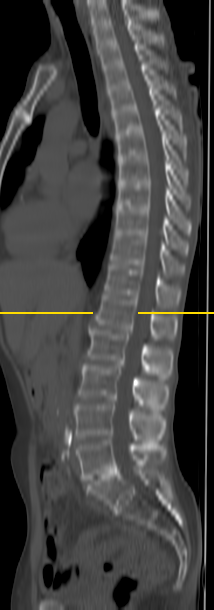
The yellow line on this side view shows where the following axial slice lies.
The line runs through the body of L1.
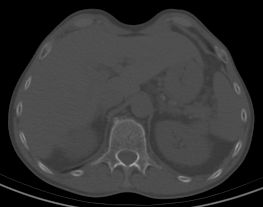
CT, axial slice, bone window.
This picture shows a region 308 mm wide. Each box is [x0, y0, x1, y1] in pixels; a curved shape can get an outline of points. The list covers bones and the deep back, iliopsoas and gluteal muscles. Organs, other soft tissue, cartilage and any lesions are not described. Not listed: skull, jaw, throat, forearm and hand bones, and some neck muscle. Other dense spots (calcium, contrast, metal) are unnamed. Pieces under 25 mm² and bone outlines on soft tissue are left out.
The L1 vertebra is at [92, 119, 158, 173]. Left rib 8 at [234, 83, 240, 93]. Left rib 9 at [241, 109, 246, 121]. Left rib 10 at [233, 141, 241, 155]. The left rib 11 is at [208, 169, 221, 179]. Left rib 12 at [178, 176, 190, 181]. Right rib 8 at [25, 76, 30, 89]. Right rib 9 at [17, 102, 21, 115]. Right rib 10: [20, 132, 27, 148]. Right rib 11 at [38, 162, 51, 173]. Right rib 12: [71, 170, 82, 175]. Left paraspinal muscles at [132, 170, 182, 191]. Right paraspinal muscles: [71, 167, 122, 189].